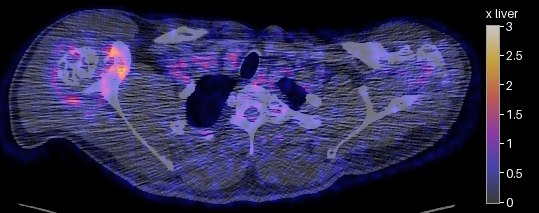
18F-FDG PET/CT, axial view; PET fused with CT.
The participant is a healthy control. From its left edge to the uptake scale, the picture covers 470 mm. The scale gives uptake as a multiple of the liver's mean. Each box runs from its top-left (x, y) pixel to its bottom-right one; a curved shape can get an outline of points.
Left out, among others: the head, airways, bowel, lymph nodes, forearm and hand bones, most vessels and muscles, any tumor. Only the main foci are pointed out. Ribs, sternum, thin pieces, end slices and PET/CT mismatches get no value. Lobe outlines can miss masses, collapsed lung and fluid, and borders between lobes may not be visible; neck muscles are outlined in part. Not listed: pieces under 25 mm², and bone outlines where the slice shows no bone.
The slice passes through the thoracic inlet.
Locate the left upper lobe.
At (285, 83) to (301, 102).
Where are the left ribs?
At (305, 93) to (320, 106) and outline (273, 94) (291, 111) (315, 119) (318, 125) (315, 128) (305, 128) (295, 119) (285, 117) (280, 109) (269, 105).
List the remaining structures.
Vertebrae (parts of two levels): (239, 86) to (269, 102) and outline (238, 95) (241, 99) (264, 104) (269, 112) (278, 113) (283, 119) (281, 123) (262, 122) (252, 136) (252, 149) (249, 132) (230, 122) (236, 114)
Right clavicle: (155, 27) to (206, 42); mean uptake 0.3 times the liver's
Right scapula: outline (116, 40) (121, 41) (129, 52) (128, 72) (121, 83) (119, 103) (124, 116) (144, 142) (100, 95) (81, 92) (94, 78) (102, 58) and (159, 156) to (172, 169); mean uptake 1.1 times the liver's
Right humerus: (58, 43) to (100, 87); mean uptake 0.5 times the liver's
Left clavicle: (342, 42) to (414, 68); mean uptake 0.3 times the liver's
Right deep back muscles: (215, 127) to (248, 163); mean uptake 0.4 times the liver's
Left deep back muscles: (258, 124) to (289, 157); mean uptake 0.4 times the liver's
Right upper lobe: (188, 78) to (232, 125); mean uptake 0.2 times the liver's
Left scapula: outline (425, 44) (434, 46) (440, 54) (446, 71) (445, 80) (417, 101) (383, 116) (345, 141) (330, 157) (328, 150) (355, 129) (365, 115) (360, 87) (367, 87) (371, 100) (380, 107) (394, 98) (419, 94) (431, 88) (426, 70) (415, 64) (415, 53) and (379, 63) to (395, 71); mean uptake 0.4 times the liver's
Right ribs: (179, 84) to (194, 97) and (228, 96) to (233, 106) and (172, 121) to (186, 134) and (204, 134) to (212, 139)